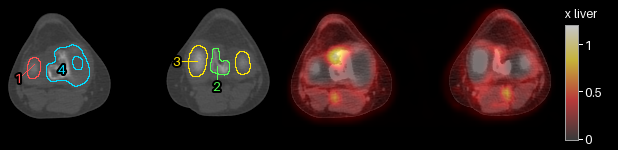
18F-FDG PET/CT, transverse slice (bone window); CT on the left, PET fused with CT on the right.
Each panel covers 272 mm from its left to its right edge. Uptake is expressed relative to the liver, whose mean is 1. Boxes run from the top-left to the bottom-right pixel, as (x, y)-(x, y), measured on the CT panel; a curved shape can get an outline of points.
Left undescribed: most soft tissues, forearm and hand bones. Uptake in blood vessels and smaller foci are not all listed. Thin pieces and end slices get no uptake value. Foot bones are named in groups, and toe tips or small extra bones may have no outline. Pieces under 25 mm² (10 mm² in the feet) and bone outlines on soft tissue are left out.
At or near the knees.
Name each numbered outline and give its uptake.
1: right femur
2: left tibia
3: left femur
4: right tibia, mean uptake 0.2 times the liver's outside the focus
Focal uptake at the edge of the right tibia, at (48, 50)-(59, 62): peak uptake 1.1 times the liver's mean. A blood vessel, other physiologic uptake, inflammation or a lesion can look like this.